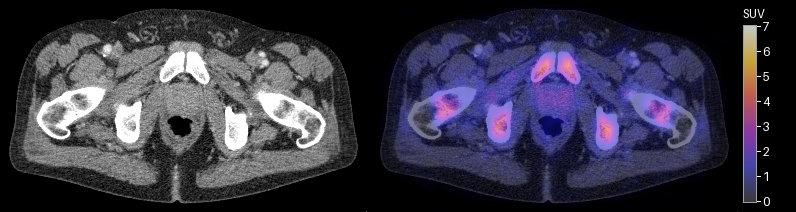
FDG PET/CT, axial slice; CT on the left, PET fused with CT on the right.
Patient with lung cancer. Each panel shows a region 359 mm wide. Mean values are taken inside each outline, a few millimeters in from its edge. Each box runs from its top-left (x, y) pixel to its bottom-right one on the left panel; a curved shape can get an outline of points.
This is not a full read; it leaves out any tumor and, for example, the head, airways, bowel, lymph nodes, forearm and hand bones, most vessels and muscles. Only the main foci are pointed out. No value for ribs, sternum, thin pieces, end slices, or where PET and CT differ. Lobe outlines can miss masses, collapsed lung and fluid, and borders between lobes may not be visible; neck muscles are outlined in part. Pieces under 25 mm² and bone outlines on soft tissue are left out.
Pelvic level.
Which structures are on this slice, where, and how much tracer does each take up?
Right femoral artery: (104, 45) to (111, 52). Right femoral vein: (115, 48) to (120, 53). The left gluteus maximus is at (198, 143) to (333, 187), mean SUV 0.5. Right gluteus maximus (29, 137) to (154, 184): mean SUV 0.5. The left iliopsoas muscle is at (266, 63) to (294, 90), mean SUV 0.9. Right iliopsoas muscle (72, 54) to (103, 79): mean SUV 0.8. The left ischium is at (224, 106) to (246, 149), mean SUV 3.0. The left body of the pubic bone is at (186, 51) to (208, 84), mean SUV 3.4. The right ischium is at (115, 102) to (140, 142), mean SUV 2.8. The right body of the pubic bone is at (160, 51) to (183, 82), mean SUV 3.4. Left femur, (256, 90) to (325, 147), mean SUV 1.4. Right femur, (37, 86) to (105, 138), mean SUV 1.4.